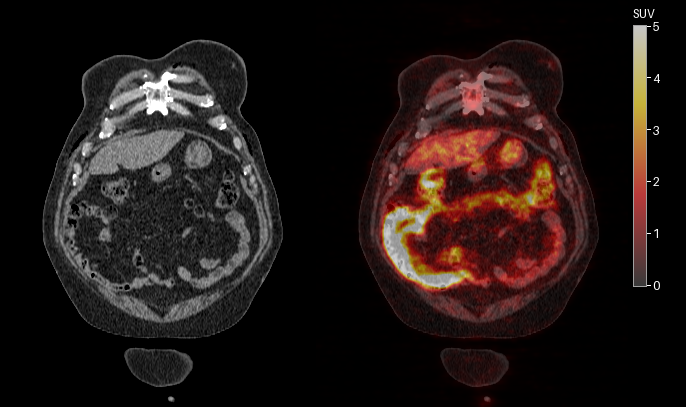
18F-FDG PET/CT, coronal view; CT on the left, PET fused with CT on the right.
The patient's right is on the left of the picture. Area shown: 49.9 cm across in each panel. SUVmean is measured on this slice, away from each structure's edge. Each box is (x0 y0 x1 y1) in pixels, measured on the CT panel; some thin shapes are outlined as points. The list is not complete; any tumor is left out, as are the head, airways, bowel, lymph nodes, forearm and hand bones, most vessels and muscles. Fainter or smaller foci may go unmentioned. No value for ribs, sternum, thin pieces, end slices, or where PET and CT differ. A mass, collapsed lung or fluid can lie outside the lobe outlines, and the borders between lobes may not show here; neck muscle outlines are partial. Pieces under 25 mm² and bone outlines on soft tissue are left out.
The plane lies in the front part of the trunk.
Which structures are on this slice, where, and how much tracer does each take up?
[{"structure": "liver", "location": "(88 129 184 173)", "uptake": "SUVmean about 1.9"}, {"structure": "stomach", "location": "(185 141 211 168) and (150 163 170 181)", "uptake": "SUVmean about 1.9"}, {"structure": "sternum", "location": "(145 73 168 113)"}, {"structure": "left rib", "location": "(207 98 213 106)"}]
There is also increased uptake at (67 206 148 286) and (210 195 216 203) (brightest of these: peak over SUV 5, where the scale ends), outside the named organs. Uptake is also increased at (105 174 120 187) (peak over SUV 5, where the scale ends).